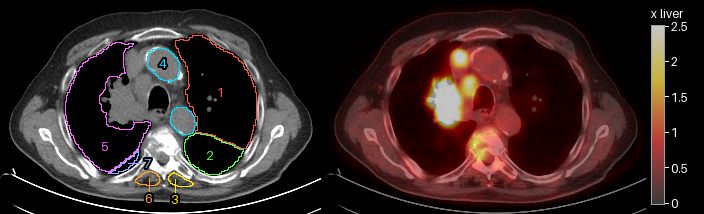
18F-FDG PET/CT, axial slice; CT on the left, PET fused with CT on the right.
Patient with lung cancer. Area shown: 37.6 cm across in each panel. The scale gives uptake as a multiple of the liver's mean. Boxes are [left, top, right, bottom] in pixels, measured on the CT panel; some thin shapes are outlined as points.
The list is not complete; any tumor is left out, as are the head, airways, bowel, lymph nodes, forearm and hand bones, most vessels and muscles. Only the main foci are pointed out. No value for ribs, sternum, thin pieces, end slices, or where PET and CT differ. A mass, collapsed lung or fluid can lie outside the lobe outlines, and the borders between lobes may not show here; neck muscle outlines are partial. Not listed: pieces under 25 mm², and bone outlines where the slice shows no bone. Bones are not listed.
Thoracic level.
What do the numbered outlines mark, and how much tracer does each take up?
1: left upper lobe, mean uptake 0.2 times the liver's
2: left lower lobe, mean uptake 0.2 times the liver's
3: left deep back muscles
4: aorta, mean uptake 0.7 times the liver's
5: right upper lobe, mean uptake 0.2 times the liver's
6: right deep back muscles, mean uptake 0.4 times the liver's
7: right lower lobe
Increased uptake in the chest, right of the midline, next to the right upper lobe covers [101, 76, 151, 127] (peak above 2.5 times the liver's mean, the top of the scale). There is a focus of increased uptake in the chest, right of the midline, next to the right upper lobe (peak above 2.5 times the liver's mean, the top of the scale), at [127, 49, 143, 66]. A focus of increased uptake lies in the chest, near the midline, next to the spine and a right rib, at [149, 151, 161, 160]; peak uptake 2.1 times the liver's mean. Focal uptake in the chest, right of the midline, next to the spine and the right upper lobe, at [144, 134, 152, 149]: peak uptake 1.8 times the liver's mean. At the edge of a vertebra, degenerative change or muscle can take up FDG; infection, inflammation or a tumor can look the same.